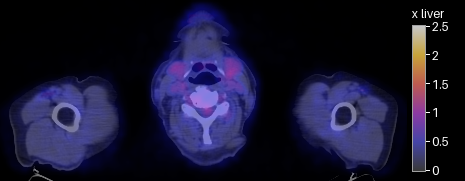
18F-FDG PET/CT, axial view; fused image.
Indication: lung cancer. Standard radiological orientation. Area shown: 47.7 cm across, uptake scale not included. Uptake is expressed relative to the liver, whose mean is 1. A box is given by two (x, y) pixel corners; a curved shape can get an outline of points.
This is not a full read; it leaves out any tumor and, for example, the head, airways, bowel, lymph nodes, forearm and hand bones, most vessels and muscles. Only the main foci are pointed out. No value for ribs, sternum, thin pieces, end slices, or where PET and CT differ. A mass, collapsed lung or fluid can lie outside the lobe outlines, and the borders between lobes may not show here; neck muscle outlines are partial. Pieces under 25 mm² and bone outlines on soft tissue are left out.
The slice passes through the middle of the neck.
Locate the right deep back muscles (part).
At (181, 124)-(197, 140).
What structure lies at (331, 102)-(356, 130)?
Left humerus, mean uptake 0.2 times the liver's.
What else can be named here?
Right humerus: (52, 102)-(79, 131); mean uptake 0.2 times the liver's
Cervical vertebrae (parts of two levels): (191, 90)-(216, 103) and outline (216, 96) (215, 102) (218, 105) (226, 102) (228, 107) (225, 114) (216, 116) (208, 126) (208, 143) (204, 142) (202, 124) (195, 117) (186, 116) (181, 106) (186, 104) (200, 117) (208, 118) (217, 106) (196, 106) (191, 97) (206, 104)
Left deep back muscles (part): (212, 122)-(228, 140); mean uptake 0.4 times the liver's